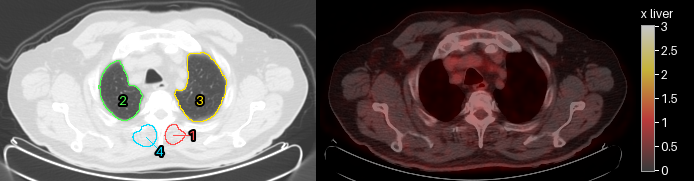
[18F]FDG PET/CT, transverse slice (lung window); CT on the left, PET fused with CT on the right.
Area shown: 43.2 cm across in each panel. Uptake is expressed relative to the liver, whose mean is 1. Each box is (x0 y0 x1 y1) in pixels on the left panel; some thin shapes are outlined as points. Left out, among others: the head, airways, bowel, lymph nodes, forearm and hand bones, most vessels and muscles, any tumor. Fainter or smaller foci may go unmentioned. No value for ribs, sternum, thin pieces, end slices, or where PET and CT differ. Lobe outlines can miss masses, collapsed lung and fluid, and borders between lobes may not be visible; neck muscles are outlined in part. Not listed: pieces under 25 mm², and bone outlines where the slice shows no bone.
The slice passes through the thoracic inlet.
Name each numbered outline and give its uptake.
1: left paraspinal muscles, about 0.3 x liver
2: upper lobe of the right lung, about 0.2 x liver
3: upper lobe of the left lung, about 0.2 x liver
4: right paraspinal muscles, about 0.3 x liver
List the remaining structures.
Left clavicle: (165 45 177 52)
Right clavicle: (138 46 144 50)
Left scapula: outline 255,101 262,101 264,106 262,109 256,109 250,120 240,130 239,135 244,141 242,145 234,145 231,135 222,135 205,143 210,136 214,136 221,130 235,131 244,124 249,118 250,105
Right scapula: outline 55,102 67,105 69,121 79,131 98,130 107,135 111,145 99,135 84,135 81,138 81,149 78,151 73,149 71,145 76,138 76,133 67,123 65,115 53,108
Sternum: (136 29 176 45)
Vertebrae (parts of three levels): (149 91 170 102) and outline 156,102 168,102 174,118 163,130 161,146 159,146 156,127 146,120 150,114 151,105 and (136 128 140 130)
Right ribs: (113 43 129 59) and (90 71 98 98) and (140 104 148 113) and (102 112 116 125)
Left ribs: (185 35 200 51) and (212 51 229 73) and (224 88 231 107) and (172 102 177 110) and (192 123 213 131)